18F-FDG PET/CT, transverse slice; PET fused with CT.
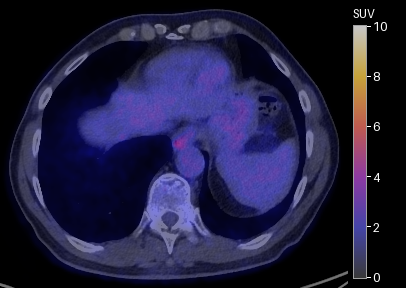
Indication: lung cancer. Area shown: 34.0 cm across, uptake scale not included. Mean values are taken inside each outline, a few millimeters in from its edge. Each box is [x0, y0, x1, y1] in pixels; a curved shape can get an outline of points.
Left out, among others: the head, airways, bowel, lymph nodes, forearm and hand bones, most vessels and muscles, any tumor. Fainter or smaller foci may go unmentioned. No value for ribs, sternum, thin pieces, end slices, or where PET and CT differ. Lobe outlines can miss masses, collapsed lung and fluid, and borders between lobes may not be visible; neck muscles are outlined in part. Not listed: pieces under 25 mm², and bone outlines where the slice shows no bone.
Level of the lung bases and upper abdomen.
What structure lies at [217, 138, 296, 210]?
Spleen, SUVmean 2.1.
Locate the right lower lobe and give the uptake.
At [38, 75, 171, 240]; SUVmean 0.7.
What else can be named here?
Liver: [78, 81, 217, 145]; SUVmean 2.3
Inferior vena cava: [138, 120, 165, 134]; SUVmean 2.1
Aorta: [175, 146, 203, 176]; SUVmean 2.3
Right ribs: [64, 55, 85, 75] and [38, 89, 50, 109] and [33, 131, 40, 156] and [33, 177, 43, 206] and [139, 212, 149, 230] and [68, 237, 102, 251]
Myocardium: [202, 53, 229, 82]
Left lower lobe: outline 274,64 290,81 304,114 305,156 300,177 287,210 270,227 247,237 224,236 211,230 201,216 204,172 208,193 217,210 228,217 245,220 262,217 279,206 291,193 300,170 301,138 291,100 276,83 255,74 and [204, 157, 207, 166]; SUVmean 0.7
Left deep back muscles: [174, 239, 230, 263]; SUVmean 0.7
Right deep back muscles: [111, 237, 164, 263]; SUVmean 0.7
Sternum: [167, 33, 180, 38]
Left ribs: [273, 57, 289, 77] and [300, 92, 309, 113] and [306, 133, 312, 156] and [293, 179, 305, 207] and [191, 209, 206, 233] and [238, 234, 269, 248]
Right middle lobe: [67, 41, 145, 77]; SUVmean 0.3
Left upper lobe: [238, 35, 273, 74]
Vertebrae (parts of two levels): [148, 174, 192, 231] and [153, 229, 178, 251] and [189, 233, 196, 241]; SUVmean 1.7
Right ventricle: [151, 48, 207, 90]; SUVmean 1.6
Stomach: [206, 83, 257, 154]; SUVmean 2.2